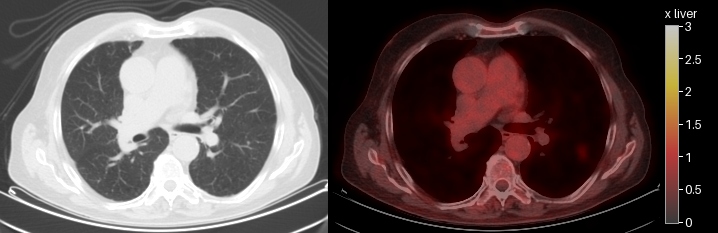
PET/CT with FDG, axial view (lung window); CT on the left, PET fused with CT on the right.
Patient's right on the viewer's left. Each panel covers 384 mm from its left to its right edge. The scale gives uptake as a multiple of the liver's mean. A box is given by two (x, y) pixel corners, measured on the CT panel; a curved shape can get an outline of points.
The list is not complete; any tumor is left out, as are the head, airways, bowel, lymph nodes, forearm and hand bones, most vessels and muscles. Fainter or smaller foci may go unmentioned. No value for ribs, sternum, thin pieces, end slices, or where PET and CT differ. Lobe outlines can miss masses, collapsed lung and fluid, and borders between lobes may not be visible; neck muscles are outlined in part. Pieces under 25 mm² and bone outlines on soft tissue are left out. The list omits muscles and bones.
The slice passes through the chest.
Anatomy and uptake:
- Left lower lobe: (188, 129)-(274, 196); mean uptake 0.2 times the liver's
- Right lower lobe: (72, 128)-(168, 201); mean uptake 0.2 times the liver's
- Right middle lobe: (61, 80)-(123, 156); mean uptake 0.2 times the liver's
- Left upper lobe: (170, 37)-(275, 134); mean uptake 0.2 times the liver's
- Right upper lobe: (65, 40)-(142, 84); mean uptake 0.1 times the liver's
- Aorta: (121, 57)-(154, 91) and (173, 134)-(199, 161); mean uptake 0.7 times the liver's
- Pulmonary artery: (125, 58)-(184, 135) and (206, 133)-(216, 144); mean uptake 0.8 times the liver's